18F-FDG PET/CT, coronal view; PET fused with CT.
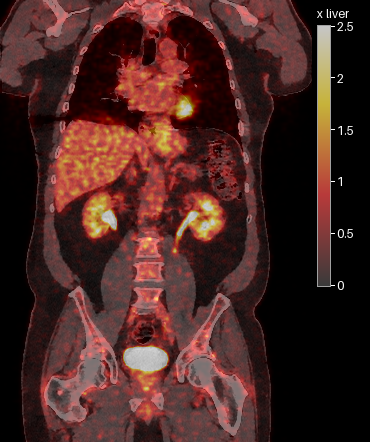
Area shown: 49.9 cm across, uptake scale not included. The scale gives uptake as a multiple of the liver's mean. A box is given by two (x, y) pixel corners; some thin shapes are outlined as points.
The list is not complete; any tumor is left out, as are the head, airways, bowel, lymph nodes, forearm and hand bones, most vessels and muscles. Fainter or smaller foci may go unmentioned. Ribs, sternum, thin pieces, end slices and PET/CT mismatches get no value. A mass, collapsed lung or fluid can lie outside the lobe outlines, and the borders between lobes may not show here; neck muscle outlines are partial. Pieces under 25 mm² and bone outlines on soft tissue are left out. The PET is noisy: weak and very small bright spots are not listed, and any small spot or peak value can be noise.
The plane lies in the middle of the trunk.
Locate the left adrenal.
At (169, 174)-(176, 189).
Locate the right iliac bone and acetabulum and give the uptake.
Outline (76, 286) (81, 288) (87, 314) (104, 340) (111, 346) (116, 361) (117, 375) (115, 382) (110, 380) (110, 372) (107, 367) (103, 367) (92, 360) (81, 360) (80, 351) (86, 346) (85, 328) (73, 297) (68, 295); about 0.5 x liver.
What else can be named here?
Right gluteus medius: (47, 300)-(76, 376); about 0.2 x liver
Liver: (54, 121)-(135, 210) and (141, 144)-(148, 166) and (138, 154)-(140, 163); here 1.1 times the whole liver's mean
Right gluteus minimus: outline (77, 318) (81, 318) (84, 326) (84, 344) (78, 359) (71, 369) (58, 376) (70, 359) (77, 340); about 0.3 x liver
Left gluteus minimus: (211, 322)-(229, 370); about 0.2 x liver
IVC: (132, 136)-(143, 156); about 1.0 x liver
Left scapula: outline (222, 0) (237, 1) (245, 5) (256, 16) (256, 24) (243, 23) (236, 7); about 0.6 x liver
Bladder: (126, 348)-(164, 370); peak above the display maximum of 2.5 x liver
Left atrium: (134, 81)-(171, 111); about 0.9 x liver
Portal or splenic vein: (170, 162)-(185, 170) and (189, 164)-(195, 165)
Left iliac vein: (155, 303)-(173, 340); about 0.8 x liver
Upper lobe of the left lung: (168, 15)-(235, 111); about 0.3 x liver
Right kidney: (82, 191)-(111, 236); about 1.5 x liver
Pulmonary artery: (119, 70)-(146, 89) and (162, 61)-(178, 74); about 1.0 x liver
Heart muscle: (178, 102)-(189, 115); peak above the display maximum of 2.5 x liver
Right scapula: outline (44, 0) (56, 0) (57, 1) (57, 3) (61, 5) (62, 6) (62, 8) (68, 12) (73, 11) (76, 9) (83, 9) (84, 7) (85, 7) (85, 8) (84, 9) (81, 9) (78, 11) (72, 11) (70, 14) (67, 15) (65, 17) (64, 20) (62, 21) (62, 24) (61, 25) (61, 28) (60, 29) (59, 34) (47, 34) (47, 32) (46, 31) (47, 29) (47, 27) (49, 25) (51, 25) (54, 23) (54, 22) (56, 20) (56, 16) (53, 10) (51, 8) (51, 6) (48, 4) (48, 2) (46, 0); about 0.5 x liver
Left femur: (188, 357)-(246, 435); about 0.2 x liver
Left ribs: (161, 4)-(192, 14) and (204, 21)-(211, 28) and (218, 41)-(224, 48) and (225, 59)-(231, 68) and (230, 80)-(234, 88) and (235, 99)-(239, 108) and (238, 120)-(242, 135) and (243, 152)-(248, 161) and (244, 184)-(248, 190) and (247, 214)-(250, 222)
Pancreas: (180, 166)-(201, 180); about 0.7 x liver
Aorta: (146, 169)-(163, 213) and (160, 39)-(176, 55); about 0.8 x liver
Right femur: (44, 358)-(104, 420); about 0.2 x liver
Stomach with its contents: (160, 132)-(187, 156); about 1.1 x liver
Upper lobe of the right lung: (76, 16)-(141, 84); about 0.2 x liver
Lower lobe of the left lung: (172, 110)-(240, 143); about 0.2 x liver
Left pubis: (151, 391)-(163, 409); about 0.5 x liver
Right iliac vein: (129, 313)-(132, 319)
Middle lobe of the right lung: (68, 84)-(125, 113); about 0.2 x liver
Left iliopsoas muscle: (163, 237)-(213, 345); about 0.2 x liver
Left iliac bone and acetabulum: outline (217, 293) (228, 297) (229, 300) (228, 306) (221, 312) (211, 328) (209, 340) (207, 341) (214, 359) (196, 360) (189, 367) (186, 366) (183, 372) (183, 380) (180, 381) (175, 375) (175, 360) (180, 351) (189, 344) (199, 327) (210, 315); about 0.5 x liver
Vertebrae (parts of six levels): (129, 0)-(143, 4) and (152, 1)-(156, 4) and (141, 2)-(163, 19) and (151, 21)-(155, 25) and (135, 237)-(159, 255) and (133, 261)-(162, 280) and (133, 286)-(160, 307); about 0.8 x liver
Right pubis: (129, 396)-(141, 410)
Right iliopsoas muscle: (85, 235)-(132, 340); about 0.2 x liver
Right adrenal: (124, 160)-(134, 180)
Left gluteus medius: (222, 307)-(245, 367); about 0.3 x liver
Right ribs: (114, 2)-(131, 14) and (133, 9)-(143, 14) and (93, 25)-(102, 31) and (80, 46)-(86, 54) and (73, 66)-(78, 73) and (68, 84)-(74, 93) and (63, 102)-(68, 111) and (60, 121)-(64, 131) and (55, 146)-(60, 156) and (51, 175)-(54, 183) and (49, 204)-(53, 211)
Lower lobe of the right lung: (65, 101)-(140, 129); about 0.4 x liver
Left kidney: (185, 192)-(223, 240); about 1.6 x liver
Increased uptake in or close to the left kidney lies at (177, 211)-(197, 236), (199, 219)-(214, 230) and (202, 201)-(212, 210); highest among them: peak above the display maximum of 2.5 x liver. Increased uptake in or close to the right kidney lies at (91, 205)-(102, 210), (91, 222)-(100, 234) and (100, 210)-(115, 229); brightest of these: peak above the display maximum of 2.5 x liver.